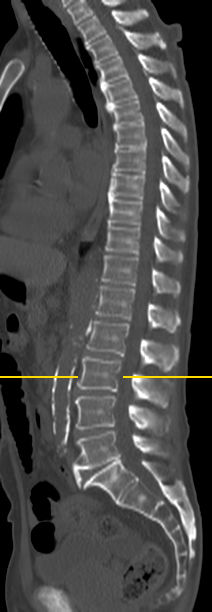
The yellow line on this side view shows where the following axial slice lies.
The slice is at L3.
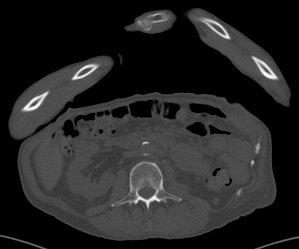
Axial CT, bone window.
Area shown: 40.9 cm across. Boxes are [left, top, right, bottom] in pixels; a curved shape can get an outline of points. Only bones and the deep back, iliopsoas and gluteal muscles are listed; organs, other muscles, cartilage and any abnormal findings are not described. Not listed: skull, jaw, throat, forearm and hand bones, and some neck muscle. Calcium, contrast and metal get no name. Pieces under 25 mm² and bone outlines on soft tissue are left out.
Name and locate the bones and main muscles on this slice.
[{"structure": "L3 vertebra", "location": "outline 146,161 153,162 162,173 163,189 181,200 171,198 166,198 165,202 153,200 148,203 148,208 142,200 136,203 124,202 112,205 129,193 131,171 137,164"}, {"structure": "left 11th rib", "location": "[251, 160, 253, 165]"}, {"structure": "left 12th rib", "location": "[237, 189, 240, 194]"}, {"structure": "left deep back muscles", "location": "[154, 201, 205, 233]"}, {"structure": "right deep back muscles", "location": "[93, 207, 146, 234]"}, {"structure": "left psoas", "location": "[165, 165, 185, 193]"}, {"structure": "right psoas", "location": "[113, 170, 125, 197]"}]